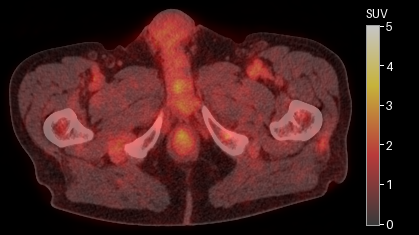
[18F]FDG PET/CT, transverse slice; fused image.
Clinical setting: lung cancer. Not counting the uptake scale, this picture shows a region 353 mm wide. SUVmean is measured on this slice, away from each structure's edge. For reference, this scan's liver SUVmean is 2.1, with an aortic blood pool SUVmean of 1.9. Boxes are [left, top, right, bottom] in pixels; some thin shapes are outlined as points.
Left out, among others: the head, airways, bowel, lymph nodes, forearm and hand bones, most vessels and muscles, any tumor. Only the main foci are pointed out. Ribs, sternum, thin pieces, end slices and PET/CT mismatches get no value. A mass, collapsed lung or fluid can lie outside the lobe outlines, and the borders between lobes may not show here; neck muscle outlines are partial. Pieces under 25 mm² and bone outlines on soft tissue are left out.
Pelvic level.
Structures:
- Left gluteus maximus: [211, 148, 323, 207]; SUVmean about 0.7
- Right gluteus maximus: [64, 160, 166, 208]; SUVmean about 0.7
- Left inferior pubic (ischiopubic) ramus and ischium: outline 202,105 219,125 246,137 246,145 240,154 227,153 216,144 202,116; SUVmean about 1.4
- Right inferior pubic (ischiopubic) ramus and ischium: outline 161,112 160,131 152,147 143,158 134,158 128,154 125,145 141,137; SUVmean about 1.2
- Left femur: [270, 100, 322, 140]; SUVmean about 1.1
- Right femur: [43, 108, 92, 147]; SUVmean about 1.1